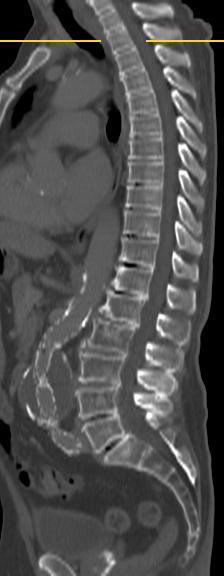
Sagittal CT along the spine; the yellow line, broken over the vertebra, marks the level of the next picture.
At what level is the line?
Level: T2.
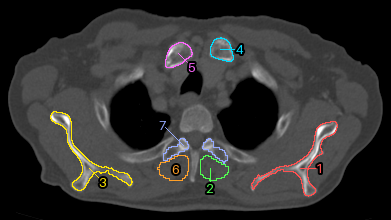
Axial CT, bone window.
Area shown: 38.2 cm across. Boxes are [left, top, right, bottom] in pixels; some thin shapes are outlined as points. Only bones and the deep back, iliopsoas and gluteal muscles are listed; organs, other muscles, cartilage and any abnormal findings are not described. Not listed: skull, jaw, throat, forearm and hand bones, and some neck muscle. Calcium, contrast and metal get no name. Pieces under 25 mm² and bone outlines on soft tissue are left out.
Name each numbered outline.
1: left scapula
2: left deep back muscles
3: right scapula
4: left clavicle
5: right clavicle
6: right deep back muscles
7: T3 vertebra
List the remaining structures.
T2 vertebra: [180, 104, 211, 132] and [189, 150, 198, 181]
Left 1st rib: [252, 64, 276, 89]
Left 2nd rib: [277, 113, 290, 137]
Left 3rd rib: [217, 141, 254, 162]
Right 1st rib: [115, 67, 142, 86]
Right 2nd rib: [95, 101, 108, 129]
Right 3rd rib: outline 172,136 175,138 161,154 150,160 129,161 122,157 129,153 153,149